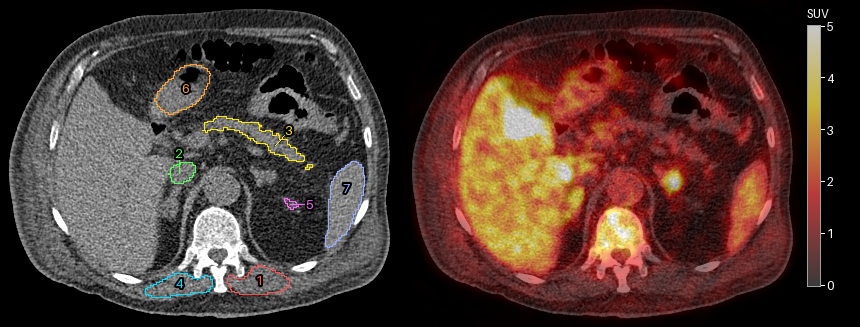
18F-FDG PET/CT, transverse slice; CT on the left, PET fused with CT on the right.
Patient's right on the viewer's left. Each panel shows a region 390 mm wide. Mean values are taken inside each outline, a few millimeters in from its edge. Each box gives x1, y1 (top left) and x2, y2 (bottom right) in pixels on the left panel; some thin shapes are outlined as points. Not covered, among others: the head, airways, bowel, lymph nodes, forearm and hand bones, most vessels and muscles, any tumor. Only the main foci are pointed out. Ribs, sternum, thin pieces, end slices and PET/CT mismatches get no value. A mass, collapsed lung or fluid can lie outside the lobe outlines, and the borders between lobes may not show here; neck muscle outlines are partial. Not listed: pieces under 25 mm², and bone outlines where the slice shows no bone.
The slice passes through the abdomen.
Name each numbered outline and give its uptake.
1: left paraspinal muscles, mean SUV 0.6
2: IVC, mean SUV 2.4
3: pancreas, mean SUV 1.1
4: right paraspinal muscles, mean SUV 0.8
5: left kidney
6: stomach with its contents, mean SUV 2.0
7: spleen, mean SUV 2.4
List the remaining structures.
Left adrenal: x1=250 y1=165 x2=270 y2=186
Right adrenal: x1=160 y1=185 x2=181 y2=218
Liver: x1=56 y1=76 x2=172 y2=272; mean SUV 3.1 away from the foci
Aorta: x1=204 y1=170 x2=239 y2=204; mean SUV 1.7
Portal or splenic vein: x1=182 y1=130 x2=209 y2=147 and x1=244 y1=144 x2=263 y2=155; mean SUV 1.9
Vertebrae (parts of two levels): x1=193 y1=207 x2=243 y2=277 and x1=211 y1=267 x2=226 y2=292; mean SUV 3.7
Right ribs: x1=50 y1=121 x2=58 y2=146 and x1=53 y1=207 x2=66 y2=231 and x1=179 y1=248 x2=194 y2=267 and x1=113 y1=273 x2=139 y2=283
Left ribs: x1=347 y1=75 x2=360 y2=98 and x1=364 y1=127 x2=370 y2=146 and x1=354 y1=199 x2=367 y2=223 and x1=240 y1=246 x2=246 y2=255 and x1=293 y1=261 x2=316 y2=272
A focus of increased uptake lies in the liver, at x1=101 y1=102 x2=142 y2=139; peak above the display maximum of SUV 5. A focus of increased uptake lies in the liver, at x1=154 y1=165 x2=167 y2=180; peak above the display maximum of SUV 5.
There is also increased uptake at x1=268 y1=179 x2=276 y2=187 (peak above the display maximum of SUV 5).